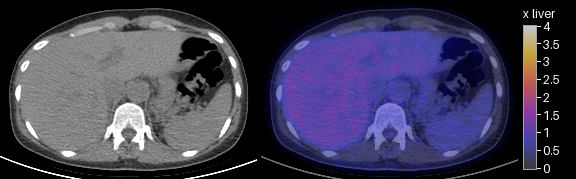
[18F]FDG PET/CT, transverse slice; left: CT; right: fused PET/CT.
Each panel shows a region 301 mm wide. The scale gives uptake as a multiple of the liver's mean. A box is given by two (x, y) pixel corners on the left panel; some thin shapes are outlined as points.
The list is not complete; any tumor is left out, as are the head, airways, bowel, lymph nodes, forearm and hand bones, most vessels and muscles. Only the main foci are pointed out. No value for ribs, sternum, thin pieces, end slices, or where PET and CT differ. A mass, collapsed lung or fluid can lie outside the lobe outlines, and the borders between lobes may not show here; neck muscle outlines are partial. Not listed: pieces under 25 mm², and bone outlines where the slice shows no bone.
Abdominal level.
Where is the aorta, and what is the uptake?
At (126, 83)-(149, 101); about 0.8 x liver.
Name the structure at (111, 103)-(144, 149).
Vertebra, about 0.8 x liver.
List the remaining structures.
Right paraspinal muscles: (86, 143)-(125, 159); about 0.4 x liver
Pancreas: (158, 80)-(174, 107)
Liver: (23, 30)-(187, 148); mean uptake on this slice 1.0 times the whole liver's mean
Stomach with its contents: (176, 37)-(195, 69)
Left paraspinal muscles: (134, 144)-(175, 162); about 0.3 x liver
Right ribs: (34, 41)-(46, 49) and (21, 61)-(27, 70) and (15, 86)-(19, 100) and (26, 122)-(36, 138) and (104, 128)-(111, 138) and (62, 152)-(74, 156)
Spleen: (164, 83)-(230, 148); about 0.7 x liver
IVC: (106, 84)-(122, 98)
Left ribs: (210, 34)-(222, 42) and (229, 57)-(235, 67) and (236, 83)-(240, 96) and (220, 119)-(229, 136) and (145, 127)-(152, 139) and (183, 151)-(196, 156)